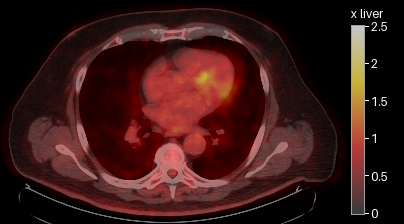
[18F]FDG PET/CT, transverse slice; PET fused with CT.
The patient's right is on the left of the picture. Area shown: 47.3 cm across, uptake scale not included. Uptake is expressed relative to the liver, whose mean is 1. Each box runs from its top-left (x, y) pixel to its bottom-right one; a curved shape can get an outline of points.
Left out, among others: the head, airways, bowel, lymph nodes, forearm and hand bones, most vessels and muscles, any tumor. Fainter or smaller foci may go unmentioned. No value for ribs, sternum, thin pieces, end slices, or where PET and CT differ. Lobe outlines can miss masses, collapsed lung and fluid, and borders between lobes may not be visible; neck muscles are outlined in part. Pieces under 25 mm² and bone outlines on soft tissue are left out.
Chest.
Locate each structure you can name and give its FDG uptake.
Left lower lobe, (194, 121) to (259, 179), mean uptake 0.4 times the liver's. Right lower lobe, (80, 104) to (163, 179) and (138, 118) to (148, 127), mean uptake 0.4 times the liver's. Right middle lobe (80, 41) to (164, 122): mean uptake 0.3 times the liver's. The left upper lobe is at (189, 36) to (264, 124), mean uptake 0.3 times the liver's. The myocardium is at (189, 57) to (233, 106), mean uptake 1.2 times the liver's. Left atrium, (157, 97) to (202, 128), mean uptake 0.8 times the liver's. The right atrium is at (143, 65) to (160, 98), mean uptake 0.8 times the liver's. The left ventricle is at (198, 69) to (221, 98). The right ventricle is at (160, 50) to (210, 78), mean uptake 0.7 times the liver's. The aorta is at (184, 134) to (206, 154) and (162, 76) to (181, 92), mean uptake 0.9 times the liver's. Left deep back muscles, (176, 184) to (202, 197), mean uptake 0.5 times the liver's. The right deep back muscles are at (142, 185) to (169, 198), mean uptake 0.5 times the liver's. The left scapula is at outline (281, 142) (286, 143) (287, 146) (282, 151) (273, 154) (261, 168) (246, 176) (247, 173) (262, 165). Right scapula: outline (60, 144) (71, 151) (78, 163) (95, 177) (82, 170) (70, 155) (60, 152) (56, 148) (56, 146). The sternum is at (159, 29) to (186, 40). The vertebrae (parts of two levels) are at outline (168, 144) (175, 145) (181, 150) (183, 160) (180, 170) (196, 185) (195, 187) (183, 181) (162, 181) (151, 188) (147, 187) (163, 172) (159, 151) and (170, 186) to (174, 196). The right ribs are at (103, 38) to (120, 49) and (76, 68) to (85, 92) and (77, 124) to (87, 152) and outline (157, 164) (161, 166) (159, 174) (141, 187) (118, 186) (109, 183) (103, 177) (103, 174) (106, 174) (120, 180) (138, 180) (153, 171). Left ribs: (224, 32) to (241, 42) and (260, 68) to (268, 93) and outline (262, 125) (264, 126) (264, 129) (260, 143) (252, 159) (246, 165) (248, 156) and outline (185, 163) (193, 173) (201, 178) (221, 180) (225, 183) (214, 186) (200, 185) (185, 174) (183, 170).